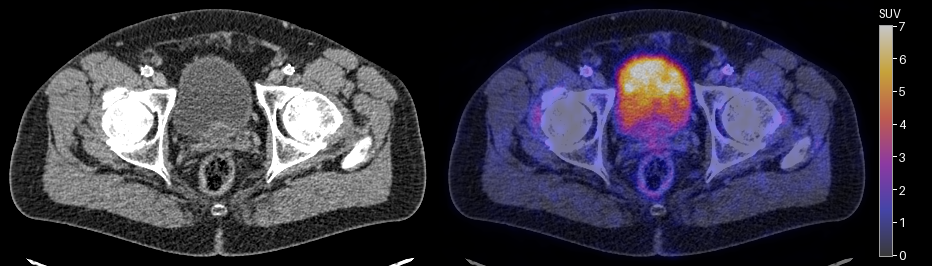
[18F]FDG PET/CT, axial slice; left: CT; right: fused PET/CT.
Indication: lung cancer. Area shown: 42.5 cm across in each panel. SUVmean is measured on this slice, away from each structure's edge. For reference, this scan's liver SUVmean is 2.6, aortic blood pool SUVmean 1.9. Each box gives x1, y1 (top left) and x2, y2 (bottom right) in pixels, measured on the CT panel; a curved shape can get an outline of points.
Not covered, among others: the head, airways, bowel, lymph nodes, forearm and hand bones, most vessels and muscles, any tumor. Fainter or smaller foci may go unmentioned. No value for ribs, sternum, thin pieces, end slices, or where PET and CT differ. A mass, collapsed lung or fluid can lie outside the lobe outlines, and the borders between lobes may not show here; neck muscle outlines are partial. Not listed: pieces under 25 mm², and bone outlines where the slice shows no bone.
Pelvis.
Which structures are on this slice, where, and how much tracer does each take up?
| Structure | Location | Uptake |
|---|---|---|
| urinary bladder | x1=174 y1=57 x2=251 y2=136 | peak above SUV 7, the top of the scale |
| left external iliac or femoral artery | x1=284 y1=65 x2=294 y2=73 | - |
| right external iliac or femoral artery | x1=141 y1=65 x2=152 y2=76 | - |
| left external iliac or femoral vein | x1=268 y1=68 x2=283 y2=83 | - |
| right external iliac or femoral vein | x1=152 y1=73 x2=166 y2=86 | - |
| left gluteus maximus | x1=244 y1=159 x2=389 y2=226 | SUVmean 0.6 |
| right gluteus maximus | x1=47 y1=164 x2=191 y2=227 | SUVmean 0.6 |
| right gluteus medius | x1=48 y1=97 x2=84 y2=167 | SUVmean 0.7 |
| right gluteus minimus | outline 81,114 84,124 109,153 109,158 96,158 82,146 76,127 | SUVmean 0.9 |
| left iliopsoas | x1=299 y1=59 x2=341 y2=87 | SUVmean 1.0 |
| right iliopsoas | x1=93 y1=59 x2=140 y2=89 | SUVmean 0.8 |
| left hip bone around the acetabulum | outline 255,84 298,88 300,90 291,103 287,106 285,103 278,111 280,130 285,136 292,134 299,139 320,140 323,144 314,155 285,167 269,181 265,176 272,164 273,133 267,111 256,95 | SUVmean 0.9 |
| right hip bone around the acetabulum | x1=105 y1=88 x2=175 y2=180 | SUVmean 0.9 |
| coccyx or lowest sacrum | x1=213 y1=204 x2=226 y2=213 | - |
| left femur | x1=282 y1=91 x2=343 y2=144 and x1=342 y1=135 x2=371 y2=168 | SUVmean 0.8 |
| right femur | x1=100 y1=98 x2=153 y2=145 | SUVmean 0.6 |
Increased uptake in or close to the urinary bladder lies at x1=180 y1=57 x2=248 y2=123; peak above SUV 7, the top of the scale.